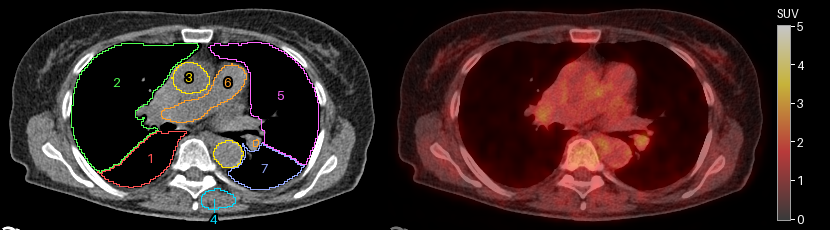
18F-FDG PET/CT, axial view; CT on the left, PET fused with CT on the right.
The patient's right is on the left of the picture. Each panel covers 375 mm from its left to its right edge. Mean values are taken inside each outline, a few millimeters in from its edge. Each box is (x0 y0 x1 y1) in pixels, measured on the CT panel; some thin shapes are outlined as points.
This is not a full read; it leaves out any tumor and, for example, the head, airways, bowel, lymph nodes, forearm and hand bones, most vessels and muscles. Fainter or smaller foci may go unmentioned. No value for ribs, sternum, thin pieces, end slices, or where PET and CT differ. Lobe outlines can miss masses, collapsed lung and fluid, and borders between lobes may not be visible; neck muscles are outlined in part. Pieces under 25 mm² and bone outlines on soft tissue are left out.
The slice passes through the chest.
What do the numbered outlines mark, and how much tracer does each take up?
1: right lower lobe, SUVmean about 0.7
2: right upper lobe, SUVmean about 0.4
3: aorta, SUVmean about 1.8
4: left deep back muscles, SUVmean about 1.3
5: left upper lobe, SUVmean about 0.5
6: pulmonary artery, SUVmean about 1.7
7: left lower lobe, SUVmean about 0.8
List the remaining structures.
Right deep back muscles: (153 190 189 207); SUVmean about 1.2
Left scapula: outline 331,156 336,158 335,166 330,171 321,174 303,195 295,197 298,192 306,189 312,183 322,166
Right scapula: outline 47,143 60,153 77,176 90,181 92,185 88,186 78,181 62,161 48,156 43,151 43,146
Sternum: (181 29 213 42)
Vertebrae (parts of two levels): (178 139 210 170) and (168 177 215 196) and (193 202 197 209); SUVmean about 2.1
Right ribs: (74 54 92 73) and (64 93 70 118) and outline 73,148 80,153 105,184 114,190 126,193 116,195 99,186 82,169 74,155
Left ribs: (284 48 306 67) and (316 83 324 104) and (302 131 323 176) and (213 166 233 185)